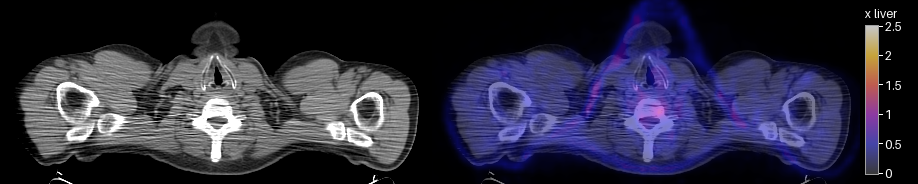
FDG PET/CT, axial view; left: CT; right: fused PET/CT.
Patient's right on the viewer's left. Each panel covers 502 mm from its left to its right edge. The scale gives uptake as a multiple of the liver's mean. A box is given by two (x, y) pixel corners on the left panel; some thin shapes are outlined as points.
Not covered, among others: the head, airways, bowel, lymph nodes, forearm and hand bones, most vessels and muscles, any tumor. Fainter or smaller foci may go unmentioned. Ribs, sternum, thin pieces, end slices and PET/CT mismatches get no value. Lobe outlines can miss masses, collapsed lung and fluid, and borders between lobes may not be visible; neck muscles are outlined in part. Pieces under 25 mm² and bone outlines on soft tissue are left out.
Level of the lower cervical spine.
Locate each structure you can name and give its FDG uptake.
Anatomy and uptake:
Left paraspinal muscles (part): (223, 133)-(248, 155); about 0.5 x liver
Right paraspinal muscles (part): (180, 129)-(208, 152); about 0.3 x liver
Left clavicle: (327, 123)-(345, 138)
Right clavicle: (97, 114)-(124, 132); about 0.3 x liver
Left humerus: (351, 92)-(382, 131); about 0.2 x liver
Right humerus: (56, 82)-(98, 124); about 0.3 x liver
Left scapula: (346, 126)-(371, 145); about 0.3 x liver
Right scapula: (67, 116)-(95, 139); about 0.5 x liver
Cervical vertebrae (parts of two levels): (207, 99)-(227, 104) and outline (206, 105) (229, 106) (233, 116) (245, 117) (237, 130) (227, 132) (221, 138) (220, 156) (216, 161) (211, 159) (211, 136) (194, 125) (188, 116) (200, 116)